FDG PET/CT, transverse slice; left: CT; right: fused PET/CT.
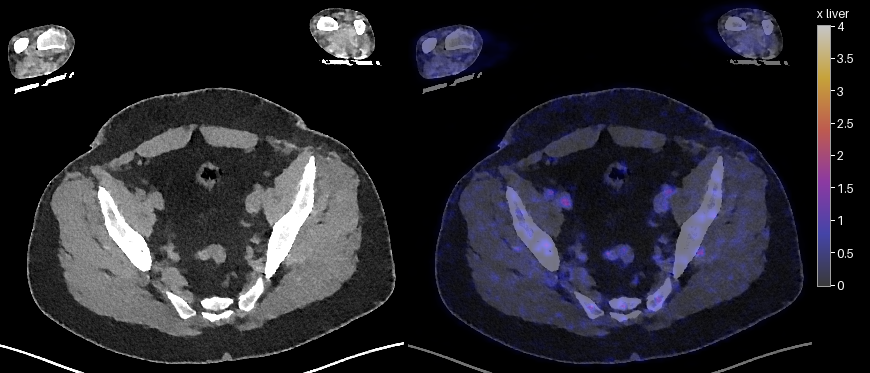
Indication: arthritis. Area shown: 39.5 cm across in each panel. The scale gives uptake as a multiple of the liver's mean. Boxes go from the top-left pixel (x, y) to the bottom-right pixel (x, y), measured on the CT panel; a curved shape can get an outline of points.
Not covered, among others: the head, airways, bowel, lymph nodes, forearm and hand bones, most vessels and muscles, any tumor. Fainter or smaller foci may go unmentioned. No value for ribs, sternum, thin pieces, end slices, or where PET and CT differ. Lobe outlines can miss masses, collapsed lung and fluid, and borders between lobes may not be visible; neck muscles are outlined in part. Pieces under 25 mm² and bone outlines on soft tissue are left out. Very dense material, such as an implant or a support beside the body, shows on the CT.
Pelvic level.
Left external iliac artery at (255, 184) to (263, 192). The right external iliac artery is at (138, 189) to (145, 194). Left external iliac vein, (246, 192) to (260, 212), about 0.6 x liver. The right external iliac vein is at (147, 192) to (163, 208). Left gluteus maximus, outline (350, 239) (355, 242) (354, 265) (342, 282) (274, 317) (266, 320) (256, 317) (256, 306) (293, 270) (337, 249), about 0.2 x liver. The right gluteus maximus is at outline (64, 253) (82, 266) (113, 281) (138, 287) (165, 303) (174, 310) (180, 328) (177, 332) (164, 331) (148, 323) (98, 311) (82, 302) (62, 269) (61, 256), about 0.2 x liver. Left gluteus medius (298, 164) to (355, 255): about 0.2 x liver. Right gluteus medius (55, 186) to (115, 268) and (122, 272) to (131, 277): about 0.2 x liver. Left gluteus minimus, (304, 162) to (334, 229), about 0.2 x liver. The right gluteus minimus is at outline (84, 184) (94, 190) (104, 229) (125, 255) (126, 261) (107, 251) (96, 238) (82, 200) (81, 187), about 0.2 x liver. Left iliopsoas muscle (259, 153) to (308, 217): about 0.2 x liver. Right iliopsoas muscle (101, 175) to (152, 232): about 0.2 x liver. Left iliac bone outline (311, 157) (315, 160) (312, 210) (296, 232) (292, 248) (275, 273) (266, 277) (266, 257) (274, 226) (293, 207): about 0.4 x liver. The right iliac bone is at outline (101, 186) (109, 192) (127, 225) (143, 238) (150, 257) (149, 271) (139, 270) (133, 265) (108, 233) (97, 196), about 0.5 x liver. Sacrum (202, 298) to (232, 320) and (239, 280) to (262, 311) and (168, 294) to (195, 319): about 0.7 x liver.